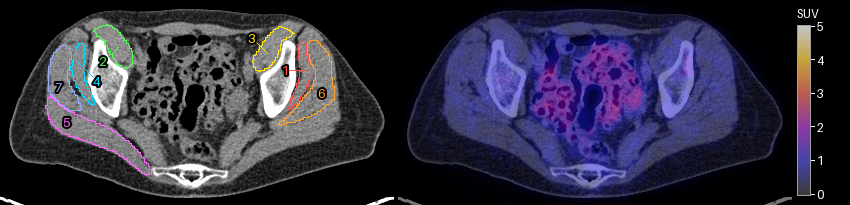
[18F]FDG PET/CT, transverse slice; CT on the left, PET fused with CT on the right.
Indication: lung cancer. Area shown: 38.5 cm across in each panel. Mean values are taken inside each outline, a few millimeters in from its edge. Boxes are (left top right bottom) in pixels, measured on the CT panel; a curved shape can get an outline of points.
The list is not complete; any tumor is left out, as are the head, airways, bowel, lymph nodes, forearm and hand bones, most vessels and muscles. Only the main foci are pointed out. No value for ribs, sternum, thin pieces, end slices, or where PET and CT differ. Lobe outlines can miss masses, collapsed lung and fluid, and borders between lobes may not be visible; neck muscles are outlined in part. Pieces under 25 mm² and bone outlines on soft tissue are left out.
The slice passes through the pelvis.
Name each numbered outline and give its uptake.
1: left gluteus minimus, SUVmean 0.6
2: right iliopsoas, SUVmean 0.7
3: left iliopsoas, SUVmean 0.7
4: right gluteus minimus, SUVmean 0.7
5: right gluteus maximus, SUVmean 0.5
6: left gluteus medius, SUVmean 0.7
7: right gluteus medius, SUVmean 0.7
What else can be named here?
Left external iliac artery: (244 52 251 62)
Right external iliac or femoral artery: (135 48 141 56)
Left external iliac vein: (242 63 252 80)
Right external iliac or femoral vein: (136 55 144 71)
Left gluteus maximus: outline 333,100 337,106 337,119 328,133 282,148 254,167 236,171 245,152 259,140 279,129 300,125; SUVmean 0.5
Left ilium: (261 40 295 116); SUVmean 0.9
Right ilium and acetabulum: (88 40 126 116); SUVmean 1.0
Sacrum: (153 165 226 187); SUVmean 0.8